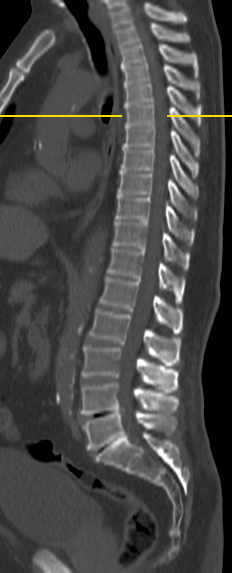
Sagittal CT along the spine; the yellow line, broken over the vertebra, marks the level of the next picture.
The line runs through the body of T6.
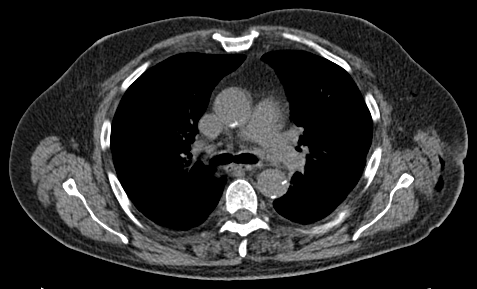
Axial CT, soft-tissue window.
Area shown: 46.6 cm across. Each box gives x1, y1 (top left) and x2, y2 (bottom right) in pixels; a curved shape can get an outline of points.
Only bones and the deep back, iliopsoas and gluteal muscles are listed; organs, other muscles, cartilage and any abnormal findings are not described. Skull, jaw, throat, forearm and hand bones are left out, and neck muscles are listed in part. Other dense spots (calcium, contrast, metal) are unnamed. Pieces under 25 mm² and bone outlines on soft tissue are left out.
The part of T5 is at x1=240 y1=239 x2=245 y2=255. T6 vertebra: x1=226 y1=179 x2=256 y2=214 and x1=220 y1=218 x2=270 y2=235. Left 4th rib: x1=317 y1=45 x2=350 y2=70. Left 5th rib: x1=366 y1=95 x2=379 y2=121. The left 6th rib is at x1=365 y1=148 x2=379 y2=189. The right 4th rib is at x1=121 y1=64 x2=146 y2=90. Right 5th rib: x1=101 y1=122 x2=110 y2=149. Right 6th rib at outline 109,175 113,175 119,182 130,204 128,207 131,215 139,222 140,226 124,211 115,195. The sternum is at x1=220 y1=33 x2=253 y2=51. The left scapula is at outline 403,174 412,177 409,185 397,189 392,195 387,210 354,238 360,228 371,222 385,209 389,203 390,193. Right scapula at outline 69,179 73,180 77,190 96,218 115,232 122,234 126,238 126,242 96,221 78,196 69,194 64,189 63,184. Left deep back muscles at x1=249 y1=232 x2=291 y2=255. Right deep back muscles at x1=197 y1=235 x2=237 y2=257.